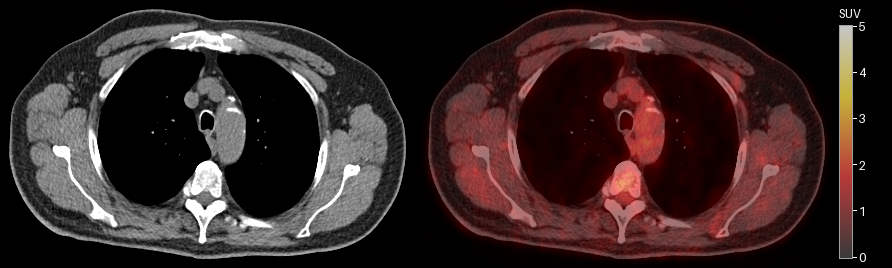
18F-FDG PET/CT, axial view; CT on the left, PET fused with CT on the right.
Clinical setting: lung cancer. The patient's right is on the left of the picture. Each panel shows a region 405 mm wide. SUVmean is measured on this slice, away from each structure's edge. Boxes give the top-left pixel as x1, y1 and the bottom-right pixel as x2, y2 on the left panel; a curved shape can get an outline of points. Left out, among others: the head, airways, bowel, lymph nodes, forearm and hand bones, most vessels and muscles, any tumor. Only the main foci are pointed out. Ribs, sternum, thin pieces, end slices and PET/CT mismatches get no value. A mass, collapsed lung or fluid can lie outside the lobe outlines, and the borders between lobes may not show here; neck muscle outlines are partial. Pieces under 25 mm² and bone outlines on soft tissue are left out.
The slice passes through the chest.
[{"structure": "left lower lobe", "location": "x1=228 y1=181 x2=302 y2=215", "uptake": "SUVmean about 0.4"}, {"structure": "left upper lobe", "location": "x1=219 y1=54 x2=318 y2=190", "uptake": "SUVmean about 0.4"}, {"structure": "right upper lobe", "location": "x1=99 y1=51 x2=210 y2=204", "uptake": "SUVmean about 0.4"}, {"structure": "aorta", "location": "x1=219 y1=110 x2=244 y2=161", "uptake": "SUVmean about 1.7"}, {"structure": "left deep back muscles", "location": "x1=210 y1=217 x2=239 y2=236", "uptake": "SUVmean about 0.8"}, {"structure": "right deep back muscles", "location": "x1=163 y1=213 x2=196 y2=235", "uptake": "SUVmean about 0.8"}, {"structure": "left scapula", "location": "outline 349,164 358,166 358,172 349,176 335,200 314,216 308,227 309,233 299,235 312,215 338,192 344,168"}, {"structure": "right scapula", "location": "outline 54,146 69,149 73,177 113,217 115,224 91,215 92,203 71,179 67,161 55,154", "uptake": "SUVmean about 0.8"}, {"structure": "sternum", "location": "x1=192 y1=31 x2=232 y2=51"}, {"structure": "vertebra", "location": "x1=191 y1=164 x2=221 y2=196 and outline 187,201 196,202 203,210 210,205 222,205 222,210 207,222 204,241 199,241 199,221 188,209 185,204", "uptake": "SUVmean about 1.8"}, {"structure": "right ribs", "location": "x1=99 y1=70 x2=121 y2=99 and x1=90 y1=131 x2=101 y2=178 and x1=183 y1=185 x2=188 y2=198"}, {"structure": "left ribs", "location": "x1=293 y1=73 x2=316 y2=103 and x1=314 y1=142 x2=326 y2=186 and x1=241 y1=217 x2=267 y2=226"}]